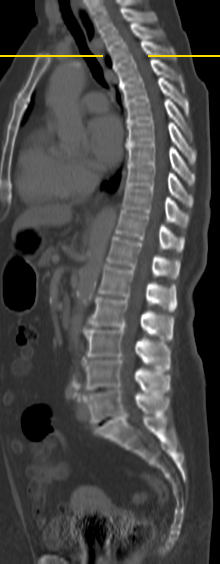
The yellow line on this side view shows where the following axial slice lies.
The slice is at T3.
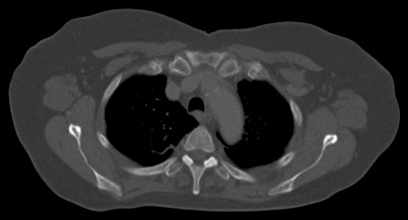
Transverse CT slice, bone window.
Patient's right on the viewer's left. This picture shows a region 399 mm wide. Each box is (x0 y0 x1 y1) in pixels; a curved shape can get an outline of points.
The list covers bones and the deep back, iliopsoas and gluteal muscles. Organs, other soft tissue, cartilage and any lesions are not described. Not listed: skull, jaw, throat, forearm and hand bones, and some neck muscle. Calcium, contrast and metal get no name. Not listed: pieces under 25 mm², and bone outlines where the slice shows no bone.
The T3 vertebra is at (185 126 213 152) and (185 162 213 193). The part of T4 is at (166 163 181 175) and (216 166 228 178) and (205 157 216 164) and (182 156 191 162). The left 1st rib is at (248 62 268 78). The left 2nd rib is at (291 100 301 124). The left 3rd rib is at (279 153 293 165). Left 4th rib: (222 162 253 181). Right 1st rib at (139 60 162 73). Right 2nd rib at (103 76 121 101). Right 3rd rib at (97 133 108 147). Right 4th rib: (126 159 175 175). The sternum is at (207 53 224 66) and (186 52 201 65). Left clavicle at (218 57 241 76). Right clavicle at (167 55 191 74). The left scapula is at outline 327,133 335,134 336,141 324,149 317,162 295,179 290,190 271,192 272,187 315,161 321,151 323,137. The right scapula is at outline 71,123 81,127 81,149 87,162 116,182 120,186 119,193 97,185 76,139 69,132. Left deep back muscles at (202 173 231 192). Right deep back muscles at (165 170 191 189).